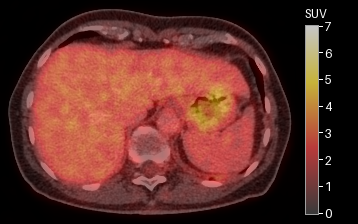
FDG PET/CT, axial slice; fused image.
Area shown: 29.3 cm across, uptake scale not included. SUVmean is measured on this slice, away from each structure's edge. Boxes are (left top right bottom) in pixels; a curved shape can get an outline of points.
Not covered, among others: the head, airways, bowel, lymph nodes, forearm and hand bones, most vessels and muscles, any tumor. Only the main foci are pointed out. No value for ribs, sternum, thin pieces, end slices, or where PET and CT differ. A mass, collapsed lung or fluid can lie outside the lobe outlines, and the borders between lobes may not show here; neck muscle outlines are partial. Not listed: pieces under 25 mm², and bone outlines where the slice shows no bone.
The slice passes through the abdomen.
[{"structure": "liver", "location": "(32 42 247 183)", "uptake": "mean SUV 2.9"}, {"structure": "lower lobe of the left lung", "location": "(252 62 262 95)"}, {"structure": "middle lobe of the right lung", "location": "(77 31 90 35)"}, {"structure": "spleen", "location": "(183 107 254 172)", "uptake": "mean SUV 2.4, below the liver"}, {"structure": "stomach with its contents", "location": "(171 87 238 134)", "uptake": "mean SUV 3.6, above the liver"}, {"structure": "aorta", "location": "(157 111 179 132)", "uptake": "mean SUV 2.2, below the liver"}, {"structure": "IVC", "location": "(117 108 144 126)", "uptake": "mean SUV 2.6, similar to the liver"}, {"structure": "left paraspinal muscles", "location": "(157 179 211 201)", "uptake": "mean SUV 1.0"}, {"structure": "right paraspinal muscles", "location": "(97 182 145 201)", "uptake": "mean SUV 0.9"}, {"structure": "vertebrae (parts of two levels)", "location": "(134 127 154 134) and (131 151 167 161) and (132 176 165 189)"}, {"structure": "right ribs", "location": "(38 48 50 64) and (28 91 33 106) and (29 127 33 143) and (40 162 54 178) and (83 184 98 189)"}, {"structure": "left ribs", "location": "(218 35 234 43) and (255 56 264 72) and (265 98 270 112) and (265 128 268 144) and (245 162 258 175) and (203 181 221 186)"}]